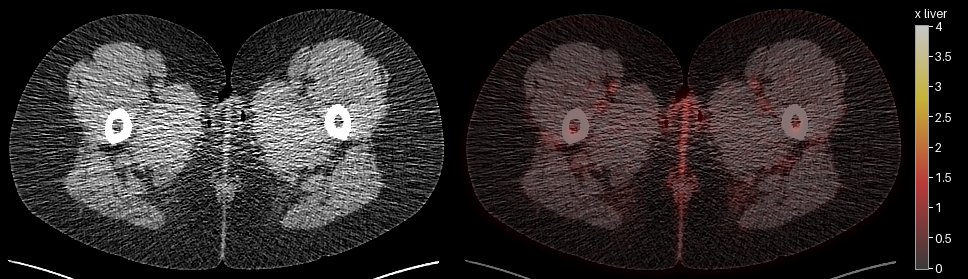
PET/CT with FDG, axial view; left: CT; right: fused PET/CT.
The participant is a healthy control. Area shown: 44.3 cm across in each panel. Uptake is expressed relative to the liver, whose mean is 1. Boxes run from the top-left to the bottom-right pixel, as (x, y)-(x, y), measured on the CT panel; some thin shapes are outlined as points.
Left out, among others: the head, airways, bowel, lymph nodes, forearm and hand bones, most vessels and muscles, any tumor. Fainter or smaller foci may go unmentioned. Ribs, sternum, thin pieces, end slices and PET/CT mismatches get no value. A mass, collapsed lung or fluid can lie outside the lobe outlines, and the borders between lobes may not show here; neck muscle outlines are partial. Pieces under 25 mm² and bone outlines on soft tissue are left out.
Level of the upper thighs, below the pelvic bones.
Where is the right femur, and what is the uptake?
At (105, 108)-(131, 143); mean uptake 0.4 times the liver's.
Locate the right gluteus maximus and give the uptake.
At (72, 153)-(159, 226); mean uptake 0.2 times the liver's.
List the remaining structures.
Left femur: (324, 104)-(350, 139); mean uptake 0.3 times the liver's
Left gluteus maximus: (288, 151)-(376, 227); mean uptake 0.2 times the liver's